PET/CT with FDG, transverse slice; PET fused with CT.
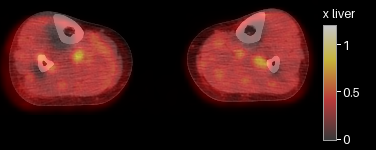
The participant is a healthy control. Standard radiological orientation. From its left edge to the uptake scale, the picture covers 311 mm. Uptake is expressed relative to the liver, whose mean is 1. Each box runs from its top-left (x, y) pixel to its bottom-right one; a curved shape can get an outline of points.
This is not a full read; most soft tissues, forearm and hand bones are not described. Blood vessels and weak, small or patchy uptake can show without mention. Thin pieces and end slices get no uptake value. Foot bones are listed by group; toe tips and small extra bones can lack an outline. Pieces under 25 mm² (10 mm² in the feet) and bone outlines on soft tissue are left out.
Lower legs.
Structures:
Left fibula: (267, 56) to (279, 72)
Right fibula: (37, 54) to (52, 71)
Left tibia: (236, 12) to (265, 43); mean uptake 0.2 times the liver's
Right tibia: (53, 14) to (83, 44); mean uptake 0.2 times the liver's